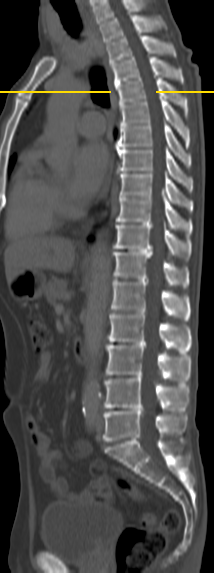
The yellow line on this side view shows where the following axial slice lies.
The line runs through the body of T5.
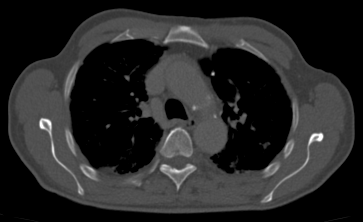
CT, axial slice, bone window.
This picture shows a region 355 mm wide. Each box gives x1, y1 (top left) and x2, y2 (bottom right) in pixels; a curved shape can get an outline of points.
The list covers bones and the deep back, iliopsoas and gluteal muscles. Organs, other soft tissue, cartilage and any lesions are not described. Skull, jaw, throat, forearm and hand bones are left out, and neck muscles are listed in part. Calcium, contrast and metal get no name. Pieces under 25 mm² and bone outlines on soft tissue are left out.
T5 at x1=161 y1=127 x2=192 y2=157 and x1=161 y1=164 x2=197 y2=188. Left rib 2 at x1=236 y1=40 x2=269 y2=62. The left rib 3 is at x1=293 y1=101 x2=297 y2=131. The left rib 4 is at x1=284 y1=140 x2=292 y2=157. Left rib 5: x1=262 y1=163 x2=278 y2=177. Right rib 2: x1=111 y1=31 x2=132 y2=42. The right rib 3 is at x1=65 y1=64 x2=77 y2=99. Right rib 4 at x1=65 y1=129 x2=75 y2=156. Right rib 5 at x1=81 y1=164 x2=98 y2=180. The sternum is at x1=164 y1=26 x2=208 y2=48. Left scapula: outline 314,132 321,132 323,137 320,141 315,141 310,145 309,157 305,165 285,179 274,190 270,200 262,202 262,199 284,177 304,162 307,156 307,143. Right scapula: outline 41,118 50,120 55,155 74,174 83,189 83,194 78,192 73,176 54,158 51,152 50,136 39,126. Left paraspinal muscles: x1=184 y1=175 x2=215 y2=196. Right paraspinal muscles: x1=144 y1=175 x2=174 y2=196.